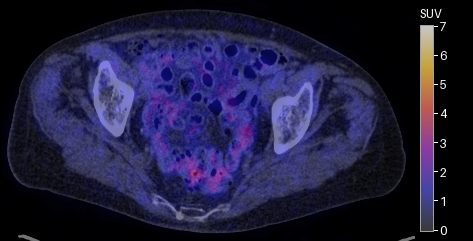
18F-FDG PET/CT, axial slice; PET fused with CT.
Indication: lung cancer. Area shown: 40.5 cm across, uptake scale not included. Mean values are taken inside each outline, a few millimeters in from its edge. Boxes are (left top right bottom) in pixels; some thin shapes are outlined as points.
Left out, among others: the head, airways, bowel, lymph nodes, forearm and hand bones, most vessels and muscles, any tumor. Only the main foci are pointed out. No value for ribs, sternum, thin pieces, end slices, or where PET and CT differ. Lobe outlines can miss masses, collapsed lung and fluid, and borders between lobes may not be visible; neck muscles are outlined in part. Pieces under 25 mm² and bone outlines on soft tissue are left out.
Pelvis.
Anatomy and uptake:
Left external iliac or femoral artery: (274 71 285 82)
Right external iliac or femoral artery: (136 62 145 72)
Left external iliac or femoral vein: (260 77 278 102)
Right external iliac or femoral vein: (140 69 150 98)
Left gluteus maximus: (239 148 355 210); SUVmean 0.7
Right gluteus maximus: outline 59,128 78,131 124,160 145,186 150,204 142,204 113,185 71,167 49,133 49,129; SUVmean 0.7
Left gluteus medius: (310 93 370 148); SUVmean 0.8
Right gluteus medius: (34 66 81 128); SUVmean 0.9
Left gluteus minimus: outline 331,88 341,89 339,104 318,132 303,142; SUVmean 0.6
Right gluteus minimus: (65 63 98 122); SUVmean 0.6
Left iliopsoas: (277 65 329 93); SUVmean 1.0
Right iliopsoas: outline 92,45 111,49 133,66 138,73 138,82 131,87 125,84 107,61 88,55 88,48; SUVmean 1.1
Left ilium and acetabulum: (271 82 312 153); SUVmean 1.0
Right ilium and acetabulum: (92 62 133 135); SUVmean 0.9
Coccyx or lowest sacrum: outline 154,194 167,200 176,210 184,206 210,211 219,205 228,205 227,209 214,210 202,219 187,216 177,218 176,213 167,204 156,204 153,201